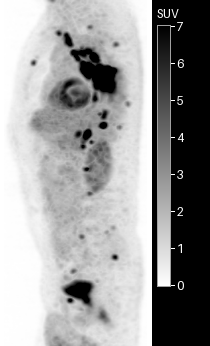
FDG PET maximum intensity projection (MIP), seen from the left side, shoulders to thighs, in inverted gray scale.
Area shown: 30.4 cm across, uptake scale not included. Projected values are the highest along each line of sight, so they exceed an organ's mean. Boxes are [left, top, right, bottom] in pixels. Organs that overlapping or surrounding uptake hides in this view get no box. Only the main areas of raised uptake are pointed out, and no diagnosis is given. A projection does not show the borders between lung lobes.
The heart is at [36, 71, 95, 112], peak over SUV 7, where the scale ends. The urinary bladder is at [60, 278, 95, 307], peak over SUV 7, where the scale ends. The kidney region is at [75, 138, 112, 199], peak over SUV 7, where the scale ends.
An area of increased uptake lies at the level of the chest, covering [69, 45, 124, 103]; peak over SUV 7, where the scale ends. Focal uptake at the level of the abdomen, at [79, 128, 92, 143]: peak over SUV 7, where the scale ends. Focal uptake at the level of the lower chest or upper abdomen, at [97, 121, 107, 129]: peak over SUV 7, where the scale ends. A focus of increased uptake lies at the level of the chest, at [54, 29, 74, 48]; peak over SUV 7, where the scale ends. There is a focus of increased uptake at the level of the abdomen (peak over SUV 7, where the scale ends), at [82, 166, 89, 171]. There is a focus of increased uptake at the level of the lower chest or upper abdomen (peak over SUV 7, where the scale ends), at [99, 108, 108, 120].
Further increased uptake at [98, 311, 105, 319] (peak SUV 5.0 in this picture) lies outside the named organs, though on this projection it may overlap them. There is also increased uptake at [73, 129, 82, 138] on this projection (peak over SUV 7, where the scale ends).